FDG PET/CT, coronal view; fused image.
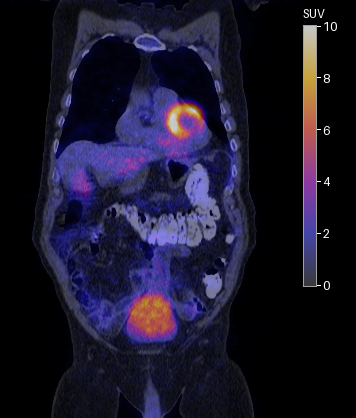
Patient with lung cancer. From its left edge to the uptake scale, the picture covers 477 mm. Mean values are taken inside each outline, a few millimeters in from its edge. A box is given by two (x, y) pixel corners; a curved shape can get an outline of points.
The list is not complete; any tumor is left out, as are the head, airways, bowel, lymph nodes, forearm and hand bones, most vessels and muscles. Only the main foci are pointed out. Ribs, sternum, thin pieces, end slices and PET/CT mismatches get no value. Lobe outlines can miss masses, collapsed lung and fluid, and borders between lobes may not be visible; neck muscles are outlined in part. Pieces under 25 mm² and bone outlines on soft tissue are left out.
The plane lies in the front part of the trunk.
On this slice:
Urinary bladder: (127, 302)-(175, 342); peak SUV 7.7 in this picture
Liver: (59, 141)-(161, 190); SUVmean about 2.1
Right lower lobe: (56, 150)-(59, 155)
Right middle lobe: (58, 109)-(122, 151); SUVmean about 0.5
Left upper lobe: (152, 49)-(226, 141); SUVmean about 0.5
Right upper lobe: (70, 37)-(138, 110); SUVmean about 0.3
Pancreas: (149, 193)-(170, 200)
Stomach: (165, 157)-(190, 186) and (124, 163)-(148, 190); SUVmean about 0.9
Myocardium: (167, 109)-(210, 151); SUVmean about 6.8
Right atrium: (114, 103)-(147, 143); SUVmean about 1.5
Left ventricle: (177, 114)-(205, 147); SUVmean about 3.6
Right ventricle: (140, 99)-(180, 153); SUVmean about 2.5
Aorta: (130, 90)-(147, 106)
Pulmonary artery: (153, 88)-(175, 100); SUVmean about 1.4
Sternum: (134, 34)-(163, 50)
Right ribs: (103, 32)-(113, 36) and (81, 51)-(88, 57) and (69, 69)-(75, 80) and (65, 96)-(70, 106) and (58, 116)-(64, 125) and (53, 141)-(58, 151) and (53, 169)-(58, 177)
Left ribs: (187, 45)-(195, 51) and (204, 62)-(210, 70) and (214, 81)-(219, 91) and (220, 105)-(224, 113) and (224, 122)-(230, 130) and (230, 141)-(235, 149) and (232, 165)-(235, 175)
On PET there is increased uptake at (128, 294)-(174, 336), in or next to the urinary bladder (peak SUV 7.7 in this picture).
There is increased uptake at (85, 189)-(88, 190) (peak SUV 4.1 in this picture).